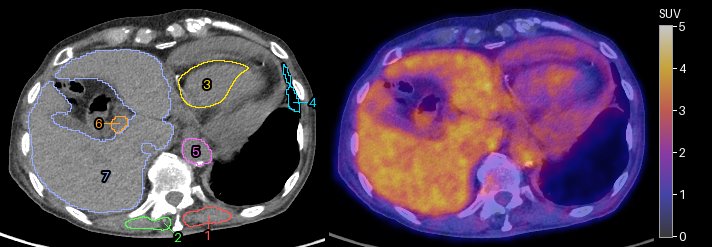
PET/CT with FDG, axial slice; left: CT; right: fused PET/CT.
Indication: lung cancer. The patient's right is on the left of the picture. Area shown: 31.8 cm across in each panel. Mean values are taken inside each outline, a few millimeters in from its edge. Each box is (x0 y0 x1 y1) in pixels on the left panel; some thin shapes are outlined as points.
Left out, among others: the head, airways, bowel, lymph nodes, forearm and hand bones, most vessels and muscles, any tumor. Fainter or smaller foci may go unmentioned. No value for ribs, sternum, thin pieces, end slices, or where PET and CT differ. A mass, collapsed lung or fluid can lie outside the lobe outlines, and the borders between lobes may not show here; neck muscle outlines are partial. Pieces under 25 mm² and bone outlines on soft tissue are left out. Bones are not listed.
Lower chest and upper abdomen.
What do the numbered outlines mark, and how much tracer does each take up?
1: left deep back muscles, SUVmean 1.2
2: right deep back muscles, SUVmean 1.3
3: right ventricle, SUVmean 2.3, below the liver
4: left upper lobe
5: aorta, SUVmean 3.2, similar to the liver
6: portal and splenic vein
7: liver, SUVmean 3.4
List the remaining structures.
Gallbladder: (52 113 85 131); SUVmean 1.9, below the liver
Left lower lobe: (209 109 299 205); SUVmean 0.9, well below the liver
Myocardium: (221 68 268 109)
Inferior vena cava: (142 144 154 152)